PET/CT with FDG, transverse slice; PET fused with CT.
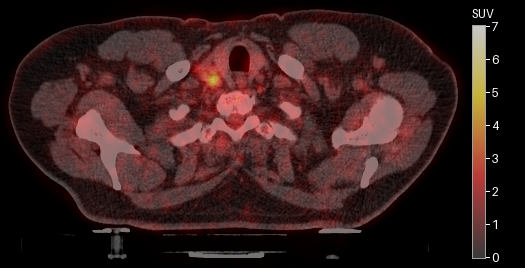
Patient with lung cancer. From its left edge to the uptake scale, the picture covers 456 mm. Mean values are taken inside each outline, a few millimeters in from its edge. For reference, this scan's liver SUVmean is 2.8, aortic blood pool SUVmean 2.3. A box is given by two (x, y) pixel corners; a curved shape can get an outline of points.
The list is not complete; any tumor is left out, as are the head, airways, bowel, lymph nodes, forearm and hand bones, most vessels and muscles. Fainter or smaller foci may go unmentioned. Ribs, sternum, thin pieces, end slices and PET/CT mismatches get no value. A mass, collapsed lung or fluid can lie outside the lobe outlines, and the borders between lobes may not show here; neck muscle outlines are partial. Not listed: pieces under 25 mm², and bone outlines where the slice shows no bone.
Level of the thoracic inlet.
| Structure | Location | Uptake |
|---|---|---|
| left thyroid lobe | (249, 46)-(265, 79) | SUVmean 1.5, below the liver |
| right thyroid lobe | (213, 43)-(232, 79) | SUVmean 1.7, below the liver |
| left deep back muscles | (242, 133)-(268, 164) | SUVmean 0.9 |
| right deep back muscles | (202, 133)-(230, 166) | SUVmean 1.3 |
| left clavicle | (278, 55)-(303, 79) | SUVmean 0.8 |
| right clavicle | (166, 60)-(189, 81) | SUVmean 0.6 |
| left humerus | (364, 96)-(403, 141) | SUVmean 0.8 |
| left scapula | (332, 120)-(387, 147) and (361, 156)-(377, 186) | SUVmean 0.9 |
| right scapula | outline (90, 110) (98, 111) (106, 127) (129, 140) (135, 150) (134, 153) (120, 153) (115, 159) (118, 189) (114, 188) (102, 162) (99, 145) (77, 133) (80, 117) | SUVmean 1.0 |
| vertebrae (parts of two levels) | (217, 91)-(252, 115) and (246, 116)-(272, 138) and (200, 119)-(224, 141) and (216, 122)-(256, 142) | SUVmean 2.1 |
| right ribs | (171, 105)-(188, 119) and (173, 123)-(202, 144) | - |
| left ribs | (280, 103)-(299, 118) and (270, 122)-(293, 138) | - |
Focal uptake in the lower neck, right of the midline, next to the right thyroid lobe, at (209, 75)-(217, 85): peak SUV 5.2 in this picture.